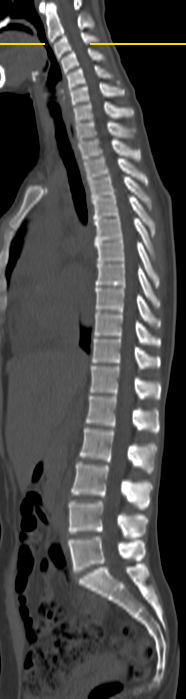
The yellow line on this side view shows where the following axial slice lies.
The slice is at C3.
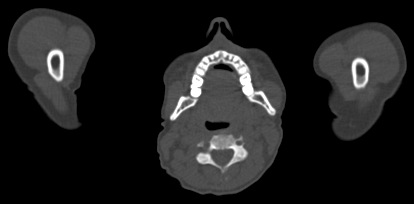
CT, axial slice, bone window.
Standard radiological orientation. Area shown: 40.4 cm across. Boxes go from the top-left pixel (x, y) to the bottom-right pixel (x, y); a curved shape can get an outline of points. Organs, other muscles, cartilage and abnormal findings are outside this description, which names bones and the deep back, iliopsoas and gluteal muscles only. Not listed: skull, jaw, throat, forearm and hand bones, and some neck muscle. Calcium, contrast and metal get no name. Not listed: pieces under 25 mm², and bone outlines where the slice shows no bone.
C3 vertebra: (195, 134) to (247, 173) and (197, 142) to (202, 147). Left humerus at (351, 56) to (368, 90). Right humerus at (47, 47) to (64, 82).